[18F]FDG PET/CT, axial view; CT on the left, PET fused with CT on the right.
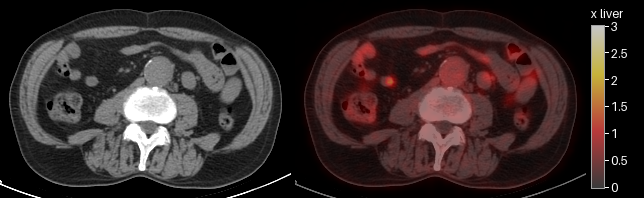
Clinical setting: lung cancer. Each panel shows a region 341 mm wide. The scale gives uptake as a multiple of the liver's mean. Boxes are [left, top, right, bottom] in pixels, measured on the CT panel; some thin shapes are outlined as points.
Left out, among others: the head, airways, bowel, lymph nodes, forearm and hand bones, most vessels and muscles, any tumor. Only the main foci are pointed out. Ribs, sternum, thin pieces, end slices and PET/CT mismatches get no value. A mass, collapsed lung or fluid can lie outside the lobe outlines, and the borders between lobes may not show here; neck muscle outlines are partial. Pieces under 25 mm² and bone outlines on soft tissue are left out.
Abdomen.
[{"structure": "aorta", "location": "[144, 57, 171, 85]", "uptake": "mean uptake 0.7 times the liver's"}, {"structure": "left deep back muscles", "location": "[150, 142, 199, 176]", "uptake": "mean uptake 0.3 times the liver's"}, {"structure": "right deep back muscles", "location": "[87, 137, 137, 175]", "uptake": "mean uptake 0.3 times the liver's"}, {"structure": "left psoas", "location": "[177, 95, 195, 130]", "uptake": "mean uptake 0.3 times the liver's"}, {"structure": "right psoas", "location": "[96, 95, 121, 124]", "uptake": "mean uptake 0.3 times the liver's"}, {"structure": "vertebrae (parts of two levels)", "location": "[127, 88, 175, 122] and [123, 124, 137, 138] and [158, 127, 169, 142] and outline 136,129 143,133 146,139 158,133 164,137 164,143 156,144 148,152 143,170 139,168 139,145 128,138", "uptake": "mean uptake 0.4 times the liver's"}]